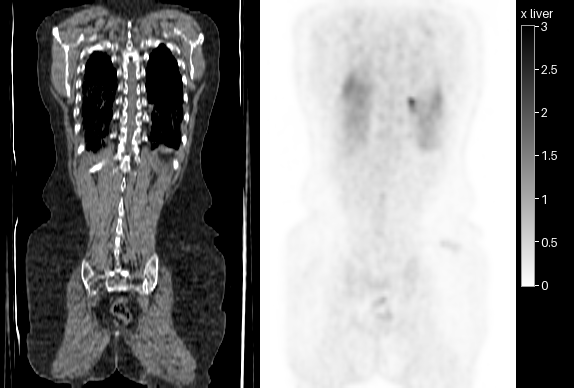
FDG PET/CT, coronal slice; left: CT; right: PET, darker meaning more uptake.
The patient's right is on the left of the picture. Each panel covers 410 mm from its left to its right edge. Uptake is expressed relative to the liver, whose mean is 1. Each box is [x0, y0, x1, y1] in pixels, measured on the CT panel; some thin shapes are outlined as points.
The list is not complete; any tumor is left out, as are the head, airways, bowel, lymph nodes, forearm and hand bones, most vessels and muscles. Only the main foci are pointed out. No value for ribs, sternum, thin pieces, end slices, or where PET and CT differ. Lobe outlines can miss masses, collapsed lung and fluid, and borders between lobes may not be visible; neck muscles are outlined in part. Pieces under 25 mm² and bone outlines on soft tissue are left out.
The plane lies in the back part of the trunk.
Anatomy and uptake:
Left lower lobe: [146, 53, 180, 105] and [166, 113, 171, 134] and [162, 50, 165, 55]
Right lower lobe: [89, 59, 107, 80] and outline 97,110 98,110 99,116 101,110 104,110 104,115 106,116 106,118 101,119 98,130 96,131 96,140 88,140 87,135 88,135 89,138 91,137 91,131 90,130 91,122 93,122 92,130 94,138 96,134 96,131 99,124 and [83, 100, 96, 115] and [106, 81, 109, 90]
Spleen: [159, 147, 171, 152]
Left deep back muscles: [121, 163, 161, 271] and [132, 22, 148, 46]; mean uptake 0.3 times the liver's
Right deep back muscles: [82, 166, 120, 274] and [110, 22, 126, 49]; mean uptake 0.3 times the liver's
Left gluteus maximus: [131, 269, 191, 381]; mean uptake 0.2 times the liver's
Right gluteus maximus: [55, 269, 104, 378]; mean uptake 0.2 times the liver's
Left ilium: [144, 253, 157, 293]; mean uptake 0.4 times the liver's
Right ilium: [81, 260, 93, 287]; mean uptake 0.4 times the liver's
Sacrum: [88, 263, 145, 293]; mean uptake 0.4 times the liver's
Left scapula: outline 200,34 202,34 201,43 199,43 198,46 195,46 191,53 191,65 193,69 193,74 191,77 191,47 188,41 197,41 200,37 and [175, 31, 186, 40]
Right scapula: outline 53,28 56,28 58,31 58,37 60,38 61,43 67,44 68,47 68,96 66,87 65,50 54,37 and [72, 34, 82, 46]
Vertebrae (parts of 16 levels): [128, 22, 131, 27] and [128, 31, 129, 37] and [127, 41, 131, 49] and [140, 41, 146, 49] and [112, 44, 117, 52] and [122, 50, 138, 58] and [133, 56, 142, 65] and [118, 59, 128, 65] and [124, 66, 127, 77] and [136, 69, 139, 77] and [124, 84, 127, 93] and [136, 84, 139, 93] and [123, 97, 127, 109] and [137, 100, 140, 109] and [120, 113, 126, 124] and [136, 113, 140, 124] and [118, 128, 126, 146] and [132, 128, 139, 152] and [114, 147, 129, 171] and [135, 150, 139, 162] and [121, 178, 124, 190] and [118, 197, 123, 215] and [116, 219, 121, 234] and [116, 238, 119, 246] and [115, 250, 118, 259]
Right ribs: [91, 38, 95, 40] and outline 97,44 109,44 109,46 108,49 92,49 91,52 88,52 87,55 82,55 80,58 83,50 86,50 87,47 96,47 and [112, 56, 116, 62] and [78, 66, 83, 74] and [117, 69, 121, 74] and [76, 81, 79, 87] and [118, 84, 122, 90] and [75, 94, 79, 102] and [116, 97, 122, 105] and [74, 110, 78, 118] and [114, 113, 118, 118] and [75, 125, 78, 134] and [112, 135, 115, 137] and [78, 144, 83, 152] and [89, 163, 102, 171]
Left ribs: [163, 34, 166, 37] and [148, 41, 158, 46] and [167, 44, 179, 52] and [143, 53, 147, 62] and [178, 59, 184, 68] and [140, 66, 145, 74] and [183, 75, 186, 83] and [141, 84, 145, 90] and [184, 94, 187, 102] and [141, 97, 145, 105] and [185, 113, 188, 121] and [143, 113, 147, 118] and [182, 135, 186, 143] and [143, 135, 146, 140] and [174, 160, 177, 168]
Focal uptake in the chest, left of the midline, next to the left lower lobe and a left rib, at [148, 97, 154, 109]: peak uptake 2.0 times the liver's mean. There is a focus of increased uptake in the chest, right of the midline (peak uptake 1.4 times the liver's mean), at [87, 81, 92, 90].